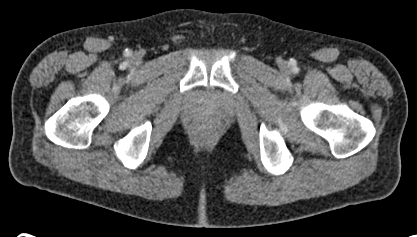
CT, axial slice, soft-tissue window.
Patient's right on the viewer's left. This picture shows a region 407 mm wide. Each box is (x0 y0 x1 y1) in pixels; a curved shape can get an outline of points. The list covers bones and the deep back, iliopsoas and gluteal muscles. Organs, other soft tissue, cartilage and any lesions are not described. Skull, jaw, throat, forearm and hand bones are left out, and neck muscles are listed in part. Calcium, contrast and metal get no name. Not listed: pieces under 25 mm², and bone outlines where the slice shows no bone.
The slice passes through the pelvis.
The left ischium is at (259 124 292 174). Left pubic bone at (210 53 238 92). Right ischium at (114 121 150 168). Right pubic bone: (181 56 206 91). The left femur is at (300 102 374 157). Right femur: (45 94 109 148). Left gluteus maximus: (227 156 372 203). The right gluteus maximus is at (41 147 180 198). Left iliopsoas: (304 70 337 98). Right iliopsoas at (85 62 113 89).